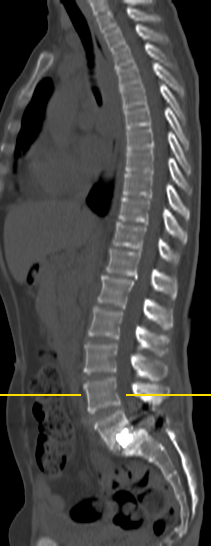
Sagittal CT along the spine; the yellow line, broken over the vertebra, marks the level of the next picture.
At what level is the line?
The slice is at L4.
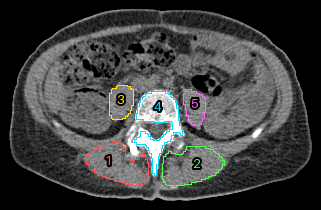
Axial CT, soft-tissue window.
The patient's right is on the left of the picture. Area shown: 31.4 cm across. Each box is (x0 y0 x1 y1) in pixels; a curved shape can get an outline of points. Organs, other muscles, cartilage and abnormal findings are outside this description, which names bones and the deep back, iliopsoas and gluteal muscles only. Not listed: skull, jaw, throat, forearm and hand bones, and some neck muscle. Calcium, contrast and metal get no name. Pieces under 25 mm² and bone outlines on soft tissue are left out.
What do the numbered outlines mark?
1: right paraspinal muscles
2: left paraspinal muscles
3: right psoas muscle
4: L4
5: left psoas muscle
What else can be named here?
Left pelvic bone: (251 126 262 138)